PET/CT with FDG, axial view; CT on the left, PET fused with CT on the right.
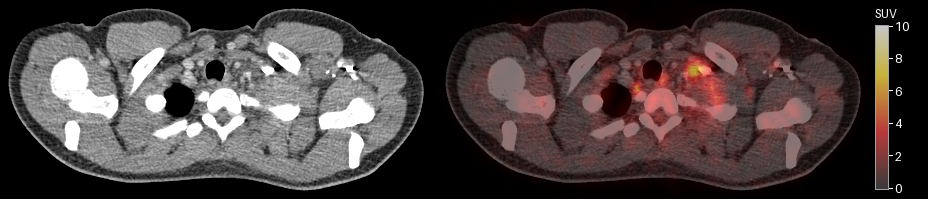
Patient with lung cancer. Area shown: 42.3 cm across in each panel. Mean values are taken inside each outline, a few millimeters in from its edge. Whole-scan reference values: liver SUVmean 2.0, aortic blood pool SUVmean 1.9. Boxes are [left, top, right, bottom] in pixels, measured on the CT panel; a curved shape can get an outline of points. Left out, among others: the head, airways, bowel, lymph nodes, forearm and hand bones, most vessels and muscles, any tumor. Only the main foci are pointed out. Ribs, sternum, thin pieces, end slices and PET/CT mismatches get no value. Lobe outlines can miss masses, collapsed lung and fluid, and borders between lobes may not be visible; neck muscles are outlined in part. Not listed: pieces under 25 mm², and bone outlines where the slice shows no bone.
Level of the thoracic inlet.
Structures:
Upper lobe of the right lung: [166, 85, 192, 114]
Left paraspinal muscles: [227, 128, 259, 158]; mean SUV 1.0
Right paraspinal muscles: [184, 129, 216, 156]; mean SUV 1.0
Left clavicle: [266, 42, 300, 75]; mean SUV 1.0
Right clavicle: outline 158,47 165,48 165,52 131,93 135,66; mean SUV 0.7
Right humerus: [50, 58, 88, 102]; mean SUV 0.4
Left scapula: [320, 97, 375, 167]; mean SUV 1.3
Right scapula: [66, 88, 117, 116] and [65, 120, 79, 149]; mean SUV 1.3
Vertebrae (parts of two levels): [207, 89, 240, 113] and outline 204,115 214,118 214,121 220,126 228,125 230,120 235,117 243,117 243,121 232,128 223,141 218,132 204,122 and [187, 123, 200, 136]; mean SUV 2.7
Right ribs: [198, 93, 207, 100] and [147, 95, 165, 110] and [158, 121, 188, 136]
Left rib: [241, 96, 260, 106] and [270, 106, 297, 119]
A focus of increased uptake lies in the lower neck or upper chest, left of the midline, next to a left rib, at [247, 58, 285, 105]; SUV up to 6.8 here. Focal uptake in the lower neck or upper chest, right of the midline, next to a right rib, at [195, 82, 203, 95]: SUV up to 5.7 here. A focus of increased uptake lies in the lower neck or upper chest, near the midline, next to the spine, at [220, 75, 230, 87]; SUV up to 4.6 here.